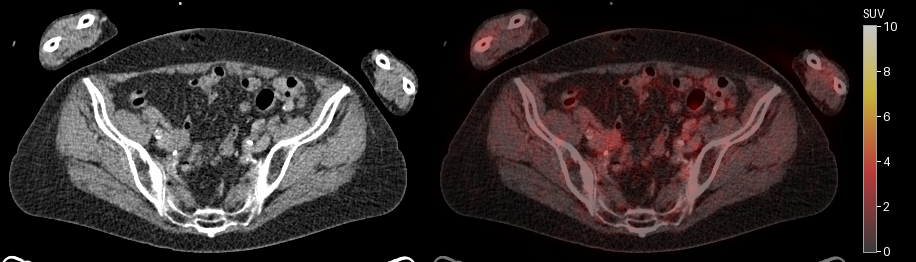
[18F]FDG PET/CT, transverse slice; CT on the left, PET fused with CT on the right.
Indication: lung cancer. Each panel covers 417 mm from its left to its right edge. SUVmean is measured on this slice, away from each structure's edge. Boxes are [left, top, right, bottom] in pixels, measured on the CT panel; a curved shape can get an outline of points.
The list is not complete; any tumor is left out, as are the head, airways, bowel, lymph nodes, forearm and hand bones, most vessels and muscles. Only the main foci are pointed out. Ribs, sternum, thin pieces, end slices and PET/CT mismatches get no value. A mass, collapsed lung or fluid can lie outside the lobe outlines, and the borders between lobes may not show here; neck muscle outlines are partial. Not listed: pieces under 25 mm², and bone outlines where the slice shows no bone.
The slice passes through the pelvis.
The left iliac artery is at [284, 100, 297, 110]. Right iliac artery at [153, 128, 163, 138]. Left iliac vein: [252, 134, 269, 150]. The right iliac vein is at [158, 134, 171, 147]. Left gluteus maximus outline 343,167 351,168 352,173 342,186 292,204 268,220 258,220 261,213 289,188: SUVmean about 0.6. Right gluteus maximus outline 69,161 92,165 103,171 136,198 155,208 168,222 168,229 78,186 67,173: SUVmean about 0.5. Left gluteus medius outline 353,107 360,110 363,118 363,141 359,153 340,163 316,167 287,183 287,176 301,154 328,139: SUVmean about 0.9. The right gluteus medius is at outline 69,99 74,99 81,120 92,137 117,154 128,168 131,183 116,177 98,161 62,152 58,143 59,118, SUVmean about 0.8. Left gluteus minimus: outline 344,98 349,99 351,106 337,127 311,146 300,150 301,145 317,138 327,129 336,107. The right gluteus minimus is at outline 79,90 85,90 94,120 120,150 92,132 79,107, SUVmean about 1.0. Left iliopsoas outline 330,87 334,88 334,95 312,126 283,140 276,140 269,133 266,125 270,119 285,121 300,114 305,116 321,93: SUVmean about 0.9. The right iliopsoas is at [104, 91, 157, 143], SUVmean about 1.0. Left ilium, outline 344,85 349,90 335,107 328,126 317,137 295,148 282,178 259,206 256,190 259,164 264,163 279,141 312,127 330,99, SUVmean about 1.0. Right ilium outline 86,78 101,94 111,123 127,138 137,142 160,171 160,207 155,206 136,184 126,150 96,121 92,96 84,83: SUVmean about 0.9. Sacrum, outline 163,188 165,197 169,196 172,204 189,216 206,208 235,213 243,209 249,193 254,193 255,188 258,204 248,224 229,224 209,235 197,227 173,223 164,214, SUVmean about 0.8.